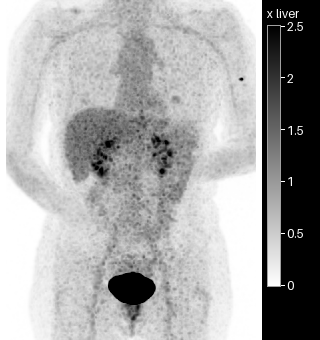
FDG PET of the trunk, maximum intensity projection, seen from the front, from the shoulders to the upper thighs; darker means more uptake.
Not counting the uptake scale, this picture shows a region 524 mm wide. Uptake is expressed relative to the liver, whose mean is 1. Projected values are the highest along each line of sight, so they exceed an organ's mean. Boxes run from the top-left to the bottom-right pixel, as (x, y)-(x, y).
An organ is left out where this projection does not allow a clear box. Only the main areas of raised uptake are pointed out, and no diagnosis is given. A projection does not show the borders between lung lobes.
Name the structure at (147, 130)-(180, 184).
Left kidney, peak above 2.5 times the liver's mean, the top of the scale.
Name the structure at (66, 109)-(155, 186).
Liver, projected value about 1.4 x the liver's mean.
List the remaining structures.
Right kidney: (85, 132)-(120, 183); peak above 2.5 times the liver's mean, the top of the scale
Urinary bladder: (108, 271)-(156, 305); peak above 2.5 times the liver's mean, the top of the scale